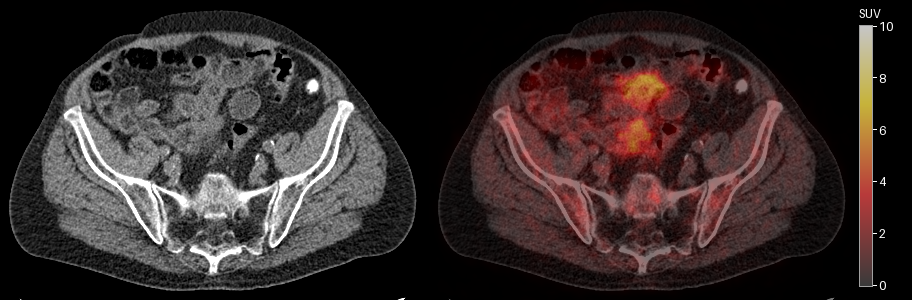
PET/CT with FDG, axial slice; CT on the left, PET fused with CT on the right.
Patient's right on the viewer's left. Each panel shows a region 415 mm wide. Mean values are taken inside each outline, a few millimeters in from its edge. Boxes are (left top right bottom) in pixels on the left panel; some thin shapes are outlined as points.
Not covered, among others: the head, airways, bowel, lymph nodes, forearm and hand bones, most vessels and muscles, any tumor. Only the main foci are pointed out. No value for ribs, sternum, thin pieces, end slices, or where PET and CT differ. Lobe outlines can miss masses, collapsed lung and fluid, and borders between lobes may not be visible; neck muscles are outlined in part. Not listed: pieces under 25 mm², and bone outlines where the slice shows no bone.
Pelvic level.
| Structure | Location | Uptake |
|---|---|---|
| left iliac artery | (264 139 273 151) | - |
| right iliac artery | (159 146 169 157) | - |
| left iliac vein | (256 159 269 172) | - |
| right iliac vein | (164 161 175 174) | - |
| left deep back muscles | (225 256 250 269) | SUVmean 0.5 |
| right deep back muscles | (176 252 206 271) | SUVmean 0.9 |
| left gluteus maximus | outline 347,213 355,213 360,218 360,225 350,234 286,262 271,262 271,256 297,233 332,223 | SUVmean 0.6 |
| right gluteus maximus | (57 212 167 266) | SUVmean 0.7 |
| left gluteus medius | outline 364,130 375,139 383,161 383,180 375,197 370,202 345,206 309,222 297,223 299,212 354,165 359,138 | SUVmean 0.6 |
| right gluteus medius | (43 136 130 219) | SUVmean 0.8 |
| left gluteus minimus | outline 350,116 360,126 360,134 349,165 332,182 313,191 314,183 336,162 342,132 | SUVmean 0.7 |
| right gluteus minimus | outline 65,127 72,132 82,157 115,192 91,182 77,169 63,137 | SUVmean 0.8 |
| left iliopsoas | (273 104 336 174) | SUVmean 0.8 |
| right iliopsoas | (88 121 158 175) | SUVmean 1.1 |
| left ilium | outline 342,99 353,108 344,123 335,162 304,192 283,239 270,246 268,221 277,197 276,187 280,179 303,172 319,157 336,122 337,104 | SUVmean 1.5 |
| right ilium | outline 76,106 81,109 82,118 102,157 120,172 144,179 152,186 150,189 163,223 159,243 151,239 137,220 123,193 88,163 76,130 63,115 | SUVmean 1.6 |
| sacrum | (153 175 276 272) | SUVmean 0.8 |
Further areas of uptake in the abdomen or pelvis: (193 74 237 105) and (190 119 222 152); brightest of these: peak SUV 6.5 in this picture.